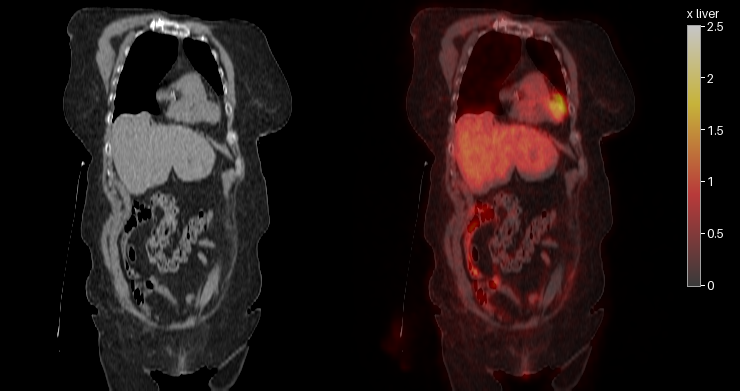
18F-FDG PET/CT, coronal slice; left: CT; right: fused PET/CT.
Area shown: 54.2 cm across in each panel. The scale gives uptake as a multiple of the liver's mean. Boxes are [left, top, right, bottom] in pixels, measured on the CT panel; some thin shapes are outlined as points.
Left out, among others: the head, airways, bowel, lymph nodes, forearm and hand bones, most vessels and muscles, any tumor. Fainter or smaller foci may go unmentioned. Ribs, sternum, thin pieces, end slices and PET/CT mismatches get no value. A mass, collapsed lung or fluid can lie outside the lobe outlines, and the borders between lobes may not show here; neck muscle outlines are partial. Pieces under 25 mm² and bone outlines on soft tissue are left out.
The plane lies in the front part of the trunk.
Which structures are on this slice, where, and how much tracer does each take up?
The liver is at [111, 113, 216, 193], here 0.9 times the whole liver's mean. The right middle lobe is at [114, 72, 161, 115], mean uptake 0.2 times the liver's. The left upper lobe is at [184, 38, 222, 93], mean uptake 0.2 times the liver's. The right upper lobe is at [123, 31, 176, 74], mean uptake 0.2 times the liver's. Myocardium: [209, 103, 219, 121]. The right atrium is at [155, 91, 167, 102]. Right ventricle, [168, 75, 210, 124], mean uptake 0.6 times the liver's. The sternum is at [158, 19, 189, 37]. The right ribs are at [135, 31, 140, 37] and [125, 47, 128, 55] and [118, 66, 122, 71] and [113, 78, 117, 83] and [110, 91, 115, 99] and [108, 113, 112, 124] and [105, 141, 110, 152]. The left ribs are at [212, 50, 216, 58] and [219, 69, 222, 77] and [223, 84, 227, 93] and [226, 100, 230, 112] and [231, 131, 234, 137].